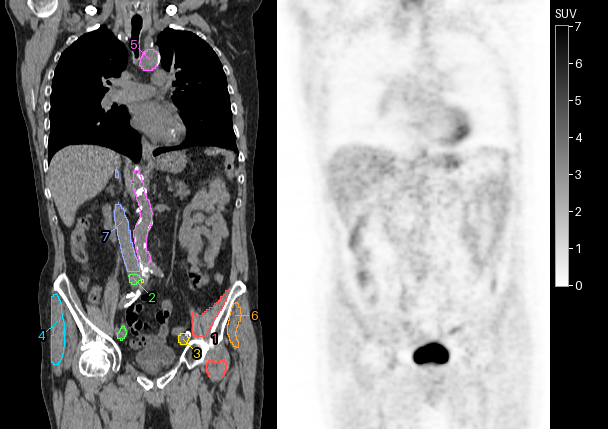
[18F]FDG PET/CT, coronal view; CT on the left, PET in inverted gray scale on the right.
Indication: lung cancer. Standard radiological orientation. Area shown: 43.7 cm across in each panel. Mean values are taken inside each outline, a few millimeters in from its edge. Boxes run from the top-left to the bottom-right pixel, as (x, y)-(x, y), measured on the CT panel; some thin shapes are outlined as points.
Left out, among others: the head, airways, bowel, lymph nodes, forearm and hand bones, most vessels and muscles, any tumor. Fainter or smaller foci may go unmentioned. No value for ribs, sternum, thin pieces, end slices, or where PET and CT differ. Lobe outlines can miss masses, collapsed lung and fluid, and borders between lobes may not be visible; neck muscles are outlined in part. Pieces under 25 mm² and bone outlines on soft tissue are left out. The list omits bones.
The plane lies in the middle of the trunk.
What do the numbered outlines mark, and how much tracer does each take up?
1: left iliopsoas, SUVmean about 0.9
2: right iliac or femoral vein, SUVmean about 0.8
3: left iliac or femoral vein, SUVmean about 1.0
4: right gluteus medius, SUVmean about 0.9
5: aorta, SUVmean about 1.2
6: left gluteus minimus, SUVmean about 0.8
7: inferior vena cava, SUVmean about 1.1
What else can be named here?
Right adrenal gland: (108, 184)-(113, 194) and (118, 174)-(120, 183)
Urinary bladder: (136, 343)-(174, 368); peak over SUV 7, where the scale ends
Liver: (48, 144)-(120, 226); SUVmean about 1.8
Left lower lobe: (154, 92)-(238, 154); SUVmean about 0.3
Right lower lobe: (48, 97)-(141, 160); SUVmean about 0.3
Right middle lobe: (77, 96)-(103, 111) and (109, 111)-(116, 113)
Left upper lobe: (157, 28)-(226, 113); SUVmean about 0.3
Right upper lobe: (51, 26)-(127, 100); SUVmean about 0.3
Pancreas: (173, 182)-(189, 198); SUVmean about 1.5
Stomach: (155, 150)-(186, 173); SUVmean about 2.5
Left thyroid lobe: (142, 11)-(150, 31)
Right thyroid lobe: (123, 11)-(130, 35)
Myocardium: (164, 116)-(188, 143); SUVmean about 3.4
Left atrium: (133, 101)-(172, 140); SUVmean about 1.3
Left ventricle: (168, 126)-(175, 136)
Left common iliac artery: (148, 262)-(160, 274); SUVmean about 1.1
Left external iliac artery: (186, 330)-(190, 336)
Right iliac artery: outline (142, 266) (147, 266) (148, 270) (144, 286) (139, 295) (130, 304) (119, 308) (118, 303) (120, 300) (127, 294) (134, 292) (140, 283) (145, 282) (141, 273); SUVmean about 1.6
Right external iliac artery: (115, 328)-(118, 334)
Portal and splenic vein: (168, 185)-(172, 190)
Pulmonary artery: (111, 71)-(165, 102); SUVmean about 1.3
Left gluteus medius: (239, 303)-(250, 340); SUVmean about 0.9
Right gluteus minimus: (63, 303)-(77, 355); SUVmean about 1.0
Right iliopsoas: outline (111, 279) (114, 279) (116, 283) (116, 306) (111, 318) (111, 332) (110, 334) (105, 334) (79, 308) (73, 299) (69, 285) (82, 305) (100, 307) and (84, 380)-(97, 396); SUVmean about 0.9
Focal uptake in the lower neck, near the midline, at (124, 0)-(145, 8): peak SUV 3.6 in this picture.